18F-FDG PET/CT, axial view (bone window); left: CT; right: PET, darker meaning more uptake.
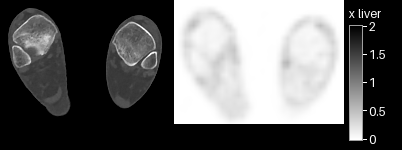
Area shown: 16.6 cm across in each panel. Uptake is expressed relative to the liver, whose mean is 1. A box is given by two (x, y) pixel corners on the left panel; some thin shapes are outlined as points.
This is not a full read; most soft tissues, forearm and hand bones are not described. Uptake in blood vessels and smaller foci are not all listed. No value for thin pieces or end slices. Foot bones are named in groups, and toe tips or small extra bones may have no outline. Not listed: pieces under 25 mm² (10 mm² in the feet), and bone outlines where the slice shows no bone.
The slice passes through the ankles or feet.
Left fibula: (140, 52)-(158, 69). Right fibula, (11, 44)-(30, 67), mean uptake 0.1 times the liver's. The left tibia is at (113, 22)-(156, 66), mean uptake 0.1 times the liver's. Right tibia, (13, 15)-(56, 55), mean uptake 0.1 times the liver's. Right tarsal bones at (27, 45)-(39, 57).